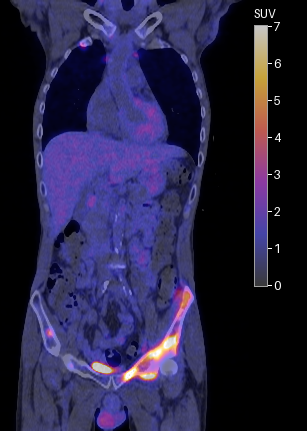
[18F]FDG PET/CT, coronal view; PET fused with CT.
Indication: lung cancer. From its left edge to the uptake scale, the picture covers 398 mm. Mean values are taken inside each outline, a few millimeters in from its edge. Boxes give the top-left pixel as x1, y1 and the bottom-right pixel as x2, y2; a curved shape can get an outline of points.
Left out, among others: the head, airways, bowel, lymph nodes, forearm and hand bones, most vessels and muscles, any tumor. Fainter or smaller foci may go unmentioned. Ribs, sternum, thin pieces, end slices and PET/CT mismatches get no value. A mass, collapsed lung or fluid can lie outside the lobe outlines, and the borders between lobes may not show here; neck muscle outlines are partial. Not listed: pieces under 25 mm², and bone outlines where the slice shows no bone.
The plane lies in the front part of the trunk.
| Structure | Location | Uptake |
|---|---|---|
| urinary bladder | x1=91 y1=362 x2=124 y2=376 | peak above SUV 7, the top of the scale |
| gallbladder | x1=74 y1=186 x2=87 y2=220 | SUVmean 0.9, below the liver |
| liver | x1=43 y1=131 x2=181 y2=235 | SUVmean 1.7 |
| left lower lobe | x1=167 y1=122 x2=200 y2=162 | SUVmean 0.3, well below the liver |
| right lower lobe | outline 65,122 84,124 85,130 64,130 52,136 45,142 44,147 41,147 43,131 50,126 64,124 | SUVmean 0.5, well below the liver |
| right middle lobe | x1=43 y1=81 x2=94 y2=130 | SUVmean 0.4, well below the liver |
| left upper lobe | x1=139 y1=49 x2=200 y2=132 | SUVmean 0.5, well below the liver |
| right upper lobe | x1=54 y1=39 x2=104 y2=85 | SUVmean 0.5, well below the liver |
| pancreas | x1=92 y1=191 x2=110 y2=216 and x1=130 y1=184 x2=150 y2=201 | SUVmean 1.1, below the liver |
| stomach | x1=139 y1=157 x2=173 y2=196 | SUVmean 1.8, similar to the liver |
| left thyroid lobe | x1=128 y1=0 x2=142 y2=21 | - |
| right thyroid lobe | x1=116 y1=0 x2=127 y2=23 | - |
| myocardium | outline 135,99 152,101 163,112 166,120 166,132 160,140 153,143 142,143 141,141 131,140 123,134 121,130 121,114 124,125 140,139 153,139 158,136 161,130 160,118 157,112 149,106 137,104 | SUVmean 1.5, similar to the liver |
| right atrium | x1=86 y1=84 x2=119 y2=130 | SUVmean 0.9, below the liver |
| left ventricle | x1=121 y1=101 x2=160 y2=138 | SUVmean 1.6, similar to the liver |
| right ventricle | x1=119 y1=131 x2=124 y2=136 | - |
| aorta | x1=107 y1=41 x2=131 y2=106 and x1=112 y1=204 x2=123 y2=244 | SUVmean 1.1, below the liver |
| left iliac artery | outline 121,277 123,277 129,287 141,319 137,318 131,302 124,293 | - |
| right iliac artery | x1=96 y1=281 x2=106 y2=297 and x1=78 y1=328 x2=80 y2=333 | - |
| left iliac vein | x1=113 y1=283 x2=123 y2=299 and x1=139 y1=334 x2=146 y2=346 | - |
| right common iliac vein | x1=98 y1=274 x2=105 y2=284 | - |
| right iliac vein | x1=78 y1=332 x2=82 y2=348 | - |
| inferior vena cava | x1=99 y1=221 x2=108 y2=254 and x1=104 y1=266 x2=106 y2=271 | SUVmean 1.3, below the liver |
| portal and splenic vein | x1=95 y1=176 x2=99 y2=181 and x1=100 y1=169 x2=105 y2=173 | - |
| pulmonary artery | x1=125 y1=66 x2=141 y2=85 | SUVmean 1.0, below the liver |
| left gluteus medius | x1=189 y1=309 x2=202 y2=361 | SUVmean 0.7 |
| right gluteus medius | x1=22 y1=326 x2=30 y2=355 | - |
| left gluteus minimus | x1=182 y1=313 x2=194 y2=366 | SUVmean 0.8 |
| right gluteus minimus | x1=31 y1=311 x2=40 y2=353 | SUVmean 0.6 |
| left iliopsoas | x1=143 y1=300 x2=176 y2=344 and x1=163 y1=375 x2=183 y2=398 | SUVmean 0.8 |
| right iliopsoas | outline 45,305 64,330 69,329 74,319 77,320 72,351 64,351 62,348 62,343 46,316 and x1=43 y1=373 x2=61 y2=391 | SUVmean 0.8 |
| left ilium, acetabulum and pubic bone | outline 184,287 188,287 191,290 192,301 181,322 175,353 166,355 161,360 156,372 151,372 145,376 134,374 131,378 121,383 117,389 114,389 112,375 119,375 131,369 148,350 155,349 164,340 178,314 183,299 | SUVmean 2.2 outside the foci |
| right ilium | outline 34,289 39,292 42,310 58,341 58,355 48,351 43,344 39,320 29,303 | SUVmean 1.3 |
| right hip bone | outline 65,354 72,354 78,360 82,360 99,375 110,377 108,387 103,387 94,379 85,378 77,372 68,370 61,359 61,356 | SUVmean 1.0 |
| left clavicle | x1=135 y1=11 x2=161 y2=38 | SUVmean 0.7 |
| right clavicle | x1=84 y1=9 x2=114 y2=36 | SUVmean 0.7 |
| left femur | x1=159 y1=358 x2=177 y2=376 | SUVmean 0.5 |
| right ribs | x1=79 y1=37 x2=91 y2=46 and x1=64 y1=51 x2=70 y2=57 and x1=51 y1=67 x2=57 y2=76 and x1=43 y1=84 x2=48 y2=91 and x1=40 y1=103 x2=44 y2=111 and x1=37 y1=124 x2=42 y2=138 and x1=36 y1=152 x2=42 y2=166 and x1=40 y1=182 x2=45 y2=194 | - |
| left ribs | x1=181 y1=54 x2=186 y2=63 and x1=192 y1=71 x2=196 y2=81 and x1=197 y1=90 x2=200 y2=96 and x1=201 y1=107 x2=204 y2=117 and x1=200 y1=127 x2=204 y2=141 and x1=198 y1=152 x2=202 y2=164 and x1=189 y1=184 x2=195 y2=201 | - |
On PET there is increased uptake at x1=92 y1=362 x2=114 y2=374, in or next to the urinary bladder (peak above SUV 7, the top of the scale).
Increased uptake in the left hip bone covers x1=122 y1=334 x2=177 y2=379 (peak above SUV 7, the top of the scale). Focal uptake in the left ilium, at x1=180 y1=292 x2=189 y2=306: peak SUV 5.0 in this picture.